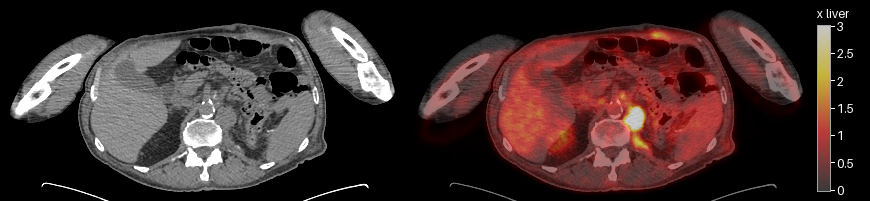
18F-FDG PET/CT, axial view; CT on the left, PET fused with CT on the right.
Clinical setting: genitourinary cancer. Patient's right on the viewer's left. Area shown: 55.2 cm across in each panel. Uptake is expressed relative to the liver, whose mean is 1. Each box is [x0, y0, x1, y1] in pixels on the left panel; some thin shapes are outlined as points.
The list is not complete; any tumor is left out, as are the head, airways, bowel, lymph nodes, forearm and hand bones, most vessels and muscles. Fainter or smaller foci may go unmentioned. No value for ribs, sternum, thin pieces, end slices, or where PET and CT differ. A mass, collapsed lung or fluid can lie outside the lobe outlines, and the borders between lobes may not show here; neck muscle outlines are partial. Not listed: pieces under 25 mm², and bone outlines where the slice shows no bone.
The slice passes through the abdomen.
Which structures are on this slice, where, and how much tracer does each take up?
Right adrenal gland at [169, 107, 179, 113]. The gallbladder is at [115, 61, 156, 94], mean uptake 0.7 times the liver's. Liver, [90, 40, 180, 163], mean uptake on this slice 1.0 times the whole liver's mean. Pancreas, [178, 72, 206, 95], mean uptake 0.7 times the liver's. Spleen, [264, 92, 313, 161], mean uptake 0.9 times the liver's. The aorta is at [198, 100, 213, 115], mean uptake 0.9 times the liver's. The inferior vena cava is at [174, 98, 190, 107], mean uptake 1.0 times the liver's. Left deep back muscles [211, 158, 257, 183]: mean uptake 0.4 times the liver's. Right deep back muscles, [153, 163, 199, 184], mean uptake 0.4 times the liver's. The left psoas is at [224, 131, 233, 144], no mean, as the focus overlaps it. The right psoas is at [179, 143, 183, 149]. Vertebrae (parts of two levels) [185, 119, 220, 147] and [186, 149, 196, 165] and [212, 150, 221, 161] and outline 211,155 217,162 207,166 206,170 208,178 207,180 202,180 200,175 203,172 203,165 192,165 196,158 200,159 203,163 206,163: mean uptake 0.7 times the liver's. Right ribs at [91, 86, 96, 99] and [96, 138, 102, 150] and [134, 166, 147, 171]. The left ribs are at [313, 87, 317, 103] and [299, 139, 308, 151] and [260, 163, 274, 169].
A focus of increased uptake lies in the left psoas, at [227, 138, 234, 144]; peak uptake 2.3 times the liver's mean.
Further areas of uptake in the abdomen or pelvis: [216, 107, 236, 130]; peak over 3 x liver, where the scale ends.